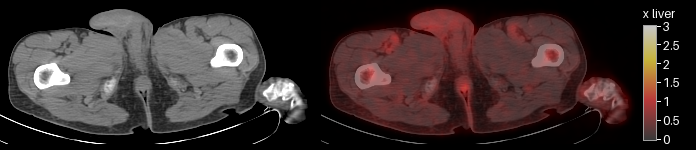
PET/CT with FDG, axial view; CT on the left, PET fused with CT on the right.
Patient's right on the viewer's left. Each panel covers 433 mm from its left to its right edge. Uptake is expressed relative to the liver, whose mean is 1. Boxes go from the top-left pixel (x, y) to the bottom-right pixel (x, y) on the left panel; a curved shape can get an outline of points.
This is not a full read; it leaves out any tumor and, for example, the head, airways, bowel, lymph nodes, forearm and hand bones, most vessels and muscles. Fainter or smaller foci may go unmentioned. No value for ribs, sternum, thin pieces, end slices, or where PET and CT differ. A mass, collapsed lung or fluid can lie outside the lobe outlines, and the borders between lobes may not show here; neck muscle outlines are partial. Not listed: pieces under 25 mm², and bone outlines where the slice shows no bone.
Pelvis.
The left gluteus maximus is at (168, 76) to (243, 121), about 0.3 x liver. Right gluteus maximus, (40, 97) to (126, 124), about 0.3 x liver. The right ischium is at (104, 80) to (113, 91). Left femur (211, 44) to (242, 67): about 0.5 x liver. The right femur is at (33, 63) to (69, 89), about 0.6 x liver.